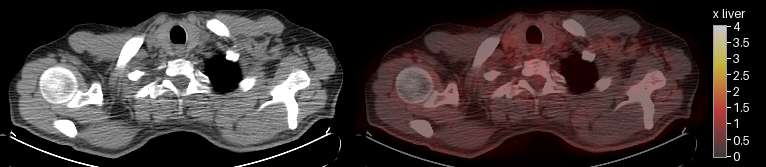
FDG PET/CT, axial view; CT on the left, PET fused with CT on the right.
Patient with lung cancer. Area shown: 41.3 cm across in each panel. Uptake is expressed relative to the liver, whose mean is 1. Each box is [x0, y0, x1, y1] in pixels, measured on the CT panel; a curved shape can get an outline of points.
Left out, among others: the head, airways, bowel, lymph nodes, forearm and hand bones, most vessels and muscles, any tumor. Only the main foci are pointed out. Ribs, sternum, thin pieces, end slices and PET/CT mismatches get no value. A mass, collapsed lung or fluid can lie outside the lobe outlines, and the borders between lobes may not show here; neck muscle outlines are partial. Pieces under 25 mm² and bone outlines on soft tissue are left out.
Level of the thoracic inlet.
The left upper lobe is at [206, 55, 240, 91]. The left thyroid lobe is at [179, 23, 196, 49]. Right thyroid lobe at [159, 23, 173, 49]. Left deep back muscles, [187, 94, 212, 118], mean uptake 0.4 times the liver's. Right deep back muscles, [153, 93, 175, 115], mean uptake 0.4 times the liver's. Left clavicle: [208, 20, 229, 36]. The right clavicle is at [118, 38, 140, 69]. Right humerus, [40, 67, 77, 105], mean uptake 0.2 times the liver's. Left scapula, outline 294,70 302,70 309,82 293,96 298,112 296,125 291,128 283,102 265,104 273,99 270,92 273,87 283,82, mean uptake 0.4 times the liver's. Right scapula, [63, 84, 102, 107] and [54, 119, 76, 136], mean uptake 0.4 times the liver's. The vertebrae (parts of two levels) are at [166, 59, 192, 75] and [188, 75, 209, 93] and [151, 80, 172, 97] and [166, 86, 175, 92] and [183, 90, 190, 95], mean uptake 0.6 times the liver's. The right ribs are at [129, 71, 143, 79] and [135, 79, 160, 97]. The left ribs are at [226, 52, 237, 61] and [195, 70, 206, 80] and [239, 78, 253, 90].